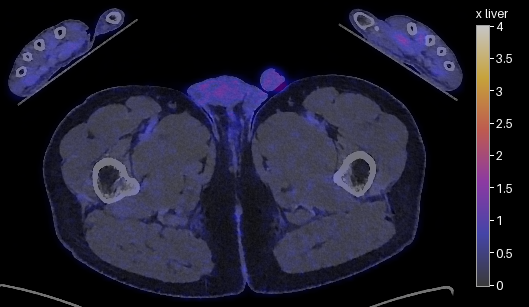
18F-FDG PET/CT, axial view; PET fused with CT.
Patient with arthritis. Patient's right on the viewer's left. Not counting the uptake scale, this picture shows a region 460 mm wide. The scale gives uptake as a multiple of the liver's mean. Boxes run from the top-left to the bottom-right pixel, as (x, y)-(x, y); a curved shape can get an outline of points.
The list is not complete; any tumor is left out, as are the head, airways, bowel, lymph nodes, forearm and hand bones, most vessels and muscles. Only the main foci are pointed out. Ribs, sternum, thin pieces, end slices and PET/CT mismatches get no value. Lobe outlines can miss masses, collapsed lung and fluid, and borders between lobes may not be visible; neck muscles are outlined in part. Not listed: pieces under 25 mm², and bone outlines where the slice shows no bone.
Upper thighs.
Left gluteus maximus (279, 204)-(389, 269): mean uptake 0.2 times the liver's. The right gluteus maximus is at (88, 213)-(207, 279), mean uptake 0.2 times the liver's. Left femur, (334, 151)-(376, 196), mean uptake 0.1 times the liver's. Right femur, (93, 157)-(139, 204), mean uptake 0.1 times the liver's.